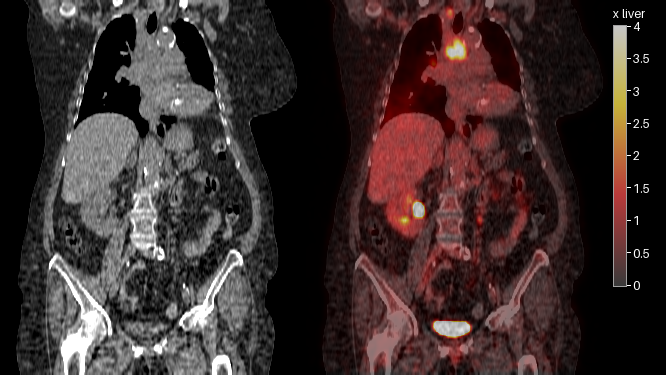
FDG PET/CT, coronal view; left: CT; right: fused PET/CT.
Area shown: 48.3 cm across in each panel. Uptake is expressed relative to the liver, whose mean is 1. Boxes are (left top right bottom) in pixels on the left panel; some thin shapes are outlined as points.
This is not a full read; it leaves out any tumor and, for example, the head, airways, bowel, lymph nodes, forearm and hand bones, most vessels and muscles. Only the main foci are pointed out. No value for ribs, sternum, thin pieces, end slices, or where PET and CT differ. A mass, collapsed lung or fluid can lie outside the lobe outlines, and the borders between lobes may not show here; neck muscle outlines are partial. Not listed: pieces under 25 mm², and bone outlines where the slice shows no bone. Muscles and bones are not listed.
The plane lies in the middle of the trunk.
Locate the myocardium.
Outline 185,81 188,84 201,84 202,87 206,87 212,97 209,108 206,111 202,111 201,115 172,115 172,112 169,111 169,109 181,109 182,112 187,112 188,109 198,109 199,106 204,105 204,94 196,90 195,86 179,86 179,84 184,84.
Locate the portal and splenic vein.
At (174 156 179 158).
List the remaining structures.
Left upper lobe: (172 19 214 90); mean uptake 0.3 times the liver's
Left ventricle: (170 87 204 111); mean uptake 0.8 times the liver's
Inferior vena cava: (139 100 154 118)
Right kidney: (80 187 116 236); mean uptake 1.4 times the liver's
Pulmonary artery: (133 50 182 77); mean uptake 0.8 times the liver's
Right lower lobe: (75 91 147 133); mean uptake 0.6 times the liver's
Pancreas: (178 153 198 171); mean uptake 0.4 times the liver's
Left external iliac artery: (183 284 188 293)
Left lower lobe: (162 116 174 124)
Left iliac vein: (144 247 154 258)
Right atrium: (142 100 151 108)
Left thyroid lobe: (160 0 164 8)
Left atrium: (144 78 176 105); mean uptake 0.7 times the liver's
Right upper lobe: (90 16 135 74); mean uptake 0.3 times the liver's
Left external iliac vein: (182 291 189 302)
Right middle lobe: (85 72 138 93); mean uptake 0.6 times the liver's
Aorta: (141 134 162 190) and (158 28 173 46); mean uptake 0.8 times the liver's
Left adrenal gland: (164 156 171 174)
Left iliac artery: (153 247 165 258)
Urinary bladder: (125 322 165 336); peak over 4 x liver, where the scale ends
Liver: (62 112 137 202); mean uptake on this slice 1.1 times the whole liver's mean
Stomach: (165 125 192 152); mean uptake 0.8 times the liver's
Right iliac artery: (112 259 123 283)
Right adrenal gland: (124 153 136 168)
Right iliac vein: (109 281 118 299) and (125 244 134 258)
Increased uptake in or close to the right kidney lies at (94 216 102 224), (102 197 104 202) and (106 200 118 218); brightest of these: peak over 4 x liver, where the scale ends.
There is a focus of increased uptake in the chest, left of the midline, next to the pulmonary artery (peak over 4 x liver, where the scale ends), at (138 37 160 61). There is a focus of increased uptake in the lower neck or upper chest, near the midline (peak uptake 2.1 times the liver's mean), at (141 9 146 18). A focus of increased uptake lies in the chest, near the midline, next to the right upper lobe, at (125 59 130 68); peak uptake 1.8 times the liver's mean.